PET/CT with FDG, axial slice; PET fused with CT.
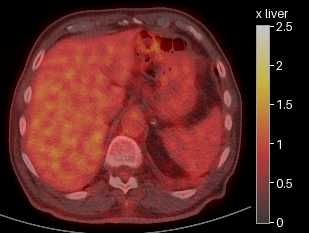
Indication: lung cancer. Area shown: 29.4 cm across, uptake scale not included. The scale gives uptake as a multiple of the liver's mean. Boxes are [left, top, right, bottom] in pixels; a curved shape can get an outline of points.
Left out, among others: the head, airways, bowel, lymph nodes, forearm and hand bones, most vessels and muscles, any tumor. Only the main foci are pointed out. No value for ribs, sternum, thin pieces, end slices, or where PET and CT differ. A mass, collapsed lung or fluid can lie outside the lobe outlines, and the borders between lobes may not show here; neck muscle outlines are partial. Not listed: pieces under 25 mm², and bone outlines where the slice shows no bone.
Abdominal level.
The liver is at [28, 30, 137, 190], here 1.0 times the whole liver's mean. Spleen [164, 107, 220, 172]: mean uptake 0.8 times the liver's. Stomach, [148, 34, 196, 119] and [142, 60, 146, 67], mean uptake 0.8 times the liver's. The aorta is at [121, 109, 146, 135], mean uptake 0.9 times the liver's. Inferior vena cava at [102, 109, 115, 120]. Left deep back muscles, [130, 187, 174, 209], mean uptake 0.4 times the liver's. Right deep back muscles, [72, 188, 121, 211], mean uptake 0.4 times the liver's. The vertebrae (parts of two levels) are at [106, 136, 139, 164] and [110, 178, 136, 192], mean uptake 0.8 times the liver's. Right ribs: [33, 51, 43, 69] and [25, 87, 30, 102] and [20, 117, 24, 134] and [22, 153, 35, 174] and [67, 192, 88, 198]. Left ribs at [217, 62, 225, 77] and [224, 91, 230, 105] and [225, 116, 230, 129] and [219, 148, 229, 166] and [170, 189, 195, 197].